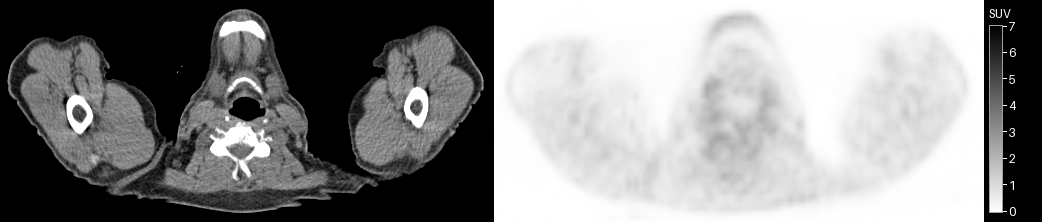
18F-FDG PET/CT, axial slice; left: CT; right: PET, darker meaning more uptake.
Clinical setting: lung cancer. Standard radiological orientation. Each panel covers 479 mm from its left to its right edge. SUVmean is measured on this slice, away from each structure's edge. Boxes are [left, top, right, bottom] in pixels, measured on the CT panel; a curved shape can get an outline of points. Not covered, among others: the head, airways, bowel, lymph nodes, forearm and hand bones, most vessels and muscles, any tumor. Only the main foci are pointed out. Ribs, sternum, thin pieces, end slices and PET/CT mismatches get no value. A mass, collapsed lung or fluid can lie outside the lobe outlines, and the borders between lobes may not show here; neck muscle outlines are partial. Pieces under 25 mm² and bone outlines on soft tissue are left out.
Level of the middle cervical spine.
On this slice:
- Left paraspinal muscles (part): [252, 163, 271, 183]; mean SUV 1.3
- Right paraspinal muscles (part): [212, 167, 228, 182]
- Left humerus: [404, 88, 427, 128]; mean SUV 1.0
- Right humerus: [67, 95, 92, 134]; mean SUV 1.1
- Right scapula: [90, 156, 97, 164]
- Cervical vertebrae (parts of two levels): outline 233,127 249,127 255,133 257,148 268,152 268,155 252,155 246,159 251,175 247,175 238,164 255,149 255,143 227,143 225,148 229,155 215,154 210,149 215,142 210,135 219,141 226,137 216,129 228,132 and [258, 130, 271, 140] and [258, 143, 269, 151] and [233, 167, 237, 178]; mean SUV 1.9